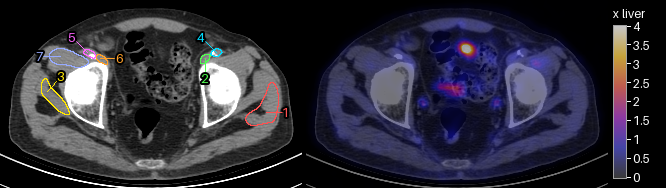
PET/CT with FDG, transverse slice; left: CT; right: fused PET/CT.
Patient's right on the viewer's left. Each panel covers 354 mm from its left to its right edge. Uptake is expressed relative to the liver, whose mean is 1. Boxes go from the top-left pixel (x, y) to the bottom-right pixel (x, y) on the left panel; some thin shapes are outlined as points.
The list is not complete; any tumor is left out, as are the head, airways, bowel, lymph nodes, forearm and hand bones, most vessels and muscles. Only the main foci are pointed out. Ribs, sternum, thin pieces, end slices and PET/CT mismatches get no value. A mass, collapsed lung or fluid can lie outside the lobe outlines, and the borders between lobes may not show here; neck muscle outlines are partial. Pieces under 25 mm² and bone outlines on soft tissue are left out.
Pelvic level.
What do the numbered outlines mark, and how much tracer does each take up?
1: left gluteus medius, mean uptake 0.3 times the liver's
2: left external iliac or femoral vein
3: right gluteus minimus, mean uptake 0.3 times the liver's
4: left external iliac or femoral artery
5: right external iliac or femoral artery
6: right external iliac or femoral vein
7: right iliopsoas, mean uptake 0.3 times the liver's
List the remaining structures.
Left gluteus maximus: outline (268, 123) (273, 123) (270, 133) (258, 141) (227, 150) (191, 166) (179, 167) (175, 163) (184, 154) (215, 139); mean uptake 0.3 times the liver's
Right gluteus maximus: outline (32, 123) (77, 133) (119, 155) (130, 164) (130, 168) (123, 170) (93, 162) (47, 145) (35, 137); mean uptake 0.3 times the liver's
Right gluteus medius: (20, 80) to (49, 122); mean uptake 0.3 times the liver's
Left gluteus minimus: (236, 73) to (264, 115); mean uptake 0.3 times the liver's
Left iliopsoas: (214, 50) to (251, 67); mean uptake 0.7 times the liver's
Left ilium and acetabulum: (199, 63) to (240, 127); mean uptake 0.2 times the liver's
Right ilium and acetabulum: (65, 62) to (107, 127); mean uptake 0.1 times the liver's
Coccyx or lowest sacrum: (136, 160) to (163, 167)
Left femur: (212, 76) to (225, 88)
Right femur: (81, 74) to (95, 88)
There is increased uptake at (153, 42) to (168, 55) and (140, 87) to (151, 89) (highest among them: peak above 4 times the liver's mean, the top of the scale).